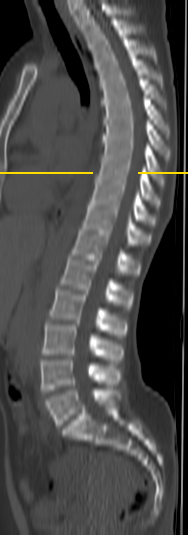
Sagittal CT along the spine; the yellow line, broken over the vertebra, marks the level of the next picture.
Level: T9.
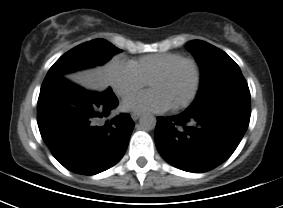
Transverse CT slice, soft-tissue window.
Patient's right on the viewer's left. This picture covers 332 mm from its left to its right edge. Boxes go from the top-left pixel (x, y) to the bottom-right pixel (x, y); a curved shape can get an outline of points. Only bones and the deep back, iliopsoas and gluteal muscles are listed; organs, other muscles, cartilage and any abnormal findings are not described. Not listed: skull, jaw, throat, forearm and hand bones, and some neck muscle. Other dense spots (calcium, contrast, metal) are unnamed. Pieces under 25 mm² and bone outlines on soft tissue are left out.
Part of T8 at (137, 173) to (144, 183). T9 vertebra: (119, 132) to (164, 173). The left 5th rib is at (227, 50) to (242, 66). Left 6th rib at (248, 80) to (254, 97). Left 7th rib: (249, 110) to (256, 129). Left 8th rib at (224, 139) to (244, 167). Left 9th rib: (163, 164) to (201, 177). Right 5th rib at (44, 54) to (59, 69). Right 6th rib at (32, 86) to (38, 106). The right 7th rib is at (32, 120) to (41, 143). Right 8th rib: (50, 157) to (70, 176). Right 9th rib at (92, 165) to (121, 178). Sternum at (139, 44) to (158, 51). Right scapula at (30, 142) to (34, 147). The left deep back muscles are at (145, 172) to (181, 188). Right deep back muscles at (108, 173) to (136, 187).